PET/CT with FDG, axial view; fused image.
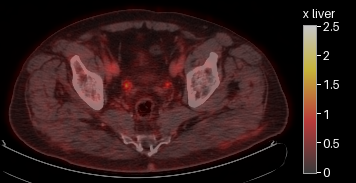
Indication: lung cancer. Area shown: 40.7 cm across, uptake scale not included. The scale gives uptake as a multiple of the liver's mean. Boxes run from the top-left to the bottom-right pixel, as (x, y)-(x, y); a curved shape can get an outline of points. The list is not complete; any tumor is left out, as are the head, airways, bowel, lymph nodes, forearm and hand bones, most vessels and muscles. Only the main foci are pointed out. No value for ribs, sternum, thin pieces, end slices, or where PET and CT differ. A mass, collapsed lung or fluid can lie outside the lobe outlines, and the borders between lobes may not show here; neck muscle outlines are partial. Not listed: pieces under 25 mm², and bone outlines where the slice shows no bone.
Pelvis.
| Structure | Location | Uptake |
|---|---|---|
| left external iliac or femoral artery | (178, 54)-(184, 68) | - |
| right external iliac artery | (103, 57)-(109, 69) | - |
| left external iliac vein | (170, 62)-(180, 75) | - |
| right iliac vein | (106, 63)-(118, 78) | - |
| left gluteus maximus | (163, 108)-(261, 156) | mean uptake 0.2 times the liver's |
| right gluteus maximus | (35, 118)-(125, 157) | mean uptake 0.2 times the liver's |
| left gluteus medius | (209, 64)-(262, 112) | mean uptake 0.3 times the liver's |
| right gluteus medius | (29, 69)-(69, 120) | mean uptake 0.3 times the liver's |
| left gluteus minimus | outline (227, 58) (235, 62) (232, 81) (219, 99) (210, 102) (221, 83) | mean uptake 0.2 times the liver's |
| right gluteus minimus | outline (55, 62) (62, 65) (69, 85) (85, 106) (70, 99) (62, 90) (53, 71) | mean uptake 0.3 times the liver's |
| left iliopsoas | (185, 39)-(222, 68) | mean uptake 0.2 times the liver's |
| right iliopsoas | (64, 44)-(103, 75) | mean uptake 0.3 times the liver's |
| left ilium and acetabulum | (187, 53)-(219, 107) | mean uptake 0.3 times the liver's |
| right ilium | (70, 56)-(102, 109) | mean uptake 0.4 times the liver's |
| sacrum | (122, 135)-(169, 155) | mean uptake 0.2 times the liver's |